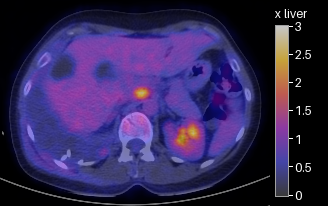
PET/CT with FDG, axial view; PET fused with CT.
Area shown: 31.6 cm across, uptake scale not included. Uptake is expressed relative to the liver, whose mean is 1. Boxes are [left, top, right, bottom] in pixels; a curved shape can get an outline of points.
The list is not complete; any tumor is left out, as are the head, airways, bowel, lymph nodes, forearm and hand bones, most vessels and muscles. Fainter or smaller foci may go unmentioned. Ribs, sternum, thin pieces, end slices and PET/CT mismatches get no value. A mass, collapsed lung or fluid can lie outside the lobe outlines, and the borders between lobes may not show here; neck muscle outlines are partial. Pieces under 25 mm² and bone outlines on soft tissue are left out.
The slice passes through the abdomen.
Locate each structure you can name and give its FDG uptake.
On this slice:
- Left adrenal gland: [165, 109, 173, 116]
- Right adrenal gland: [108, 100, 126, 122]
- Left kidney: [164, 119, 204, 159]; mean uptake 1.4 times the liver's
- Liver: [45, 31, 214, 132]; mean uptake on this slice 1.0 times the whole liver's mean
- Pancreas: [168, 81, 200, 118]; mean uptake 0.8 times the liver's
- Spleen: [209, 113, 241, 155]; mean uptake 0.9 times the liver's
- Stomach: [184, 60, 210, 91]; mean uptake 0.7 times the liver's
- Aorta: [142, 99, 158, 114]; mean uptake 0.9 times the liver's
- Inferior vena cava: [120, 86, 139, 99]
- Left deep back muscles: [143, 157, 190, 182]; mean uptake 0.3 times the liver's
- Right deep back muscles: [81, 160, 132, 183]; mean uptake 0.3 times the liver's
- Vertebrae (parts of two levels): [118, 112, 153, 161] and [124, 155, 131, 160] and [141, 155, 147, 160]; mean uptake 1.0 times the liver's
- Right ribs: [38, 53, 49, 66] and [24, 81, 30, 94] and [27, 125, 32, 139] and [54, 160, 64, 167] and [79, 160, 93, 164]
- Left ribs: [230, 59, 239, 70] and [245, 88, 250, 100] and [237, 127, 243, 140] and [171, 157, 183, 162] and [201, 160, 213, 167]
Increased uptake in or close to the left kidney lies at [177, 130, 185, 143] and [188, 126, 196, 136]; highest among them: peak uptake 2.7 times the liver's mean.
There is increased uptake at [136, 89, 146, 96] (peak uptake 2.7 times the liver's mean).